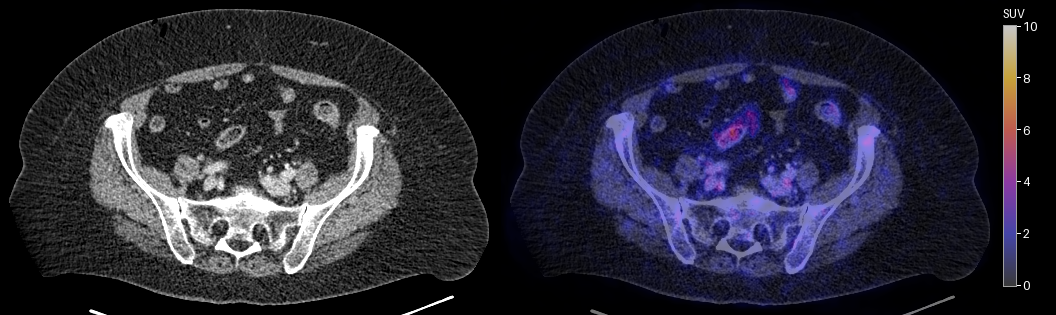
PET/CT with FDG, axial view; left: CT; right: fused PET/CT.
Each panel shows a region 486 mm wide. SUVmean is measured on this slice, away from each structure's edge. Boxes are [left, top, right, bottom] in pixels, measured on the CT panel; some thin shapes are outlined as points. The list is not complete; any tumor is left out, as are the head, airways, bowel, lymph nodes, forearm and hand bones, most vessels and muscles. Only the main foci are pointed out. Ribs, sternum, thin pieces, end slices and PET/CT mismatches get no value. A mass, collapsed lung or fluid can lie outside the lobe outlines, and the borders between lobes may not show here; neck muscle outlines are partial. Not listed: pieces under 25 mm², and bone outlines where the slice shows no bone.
Pelvis.
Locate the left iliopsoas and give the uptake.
Outline 351,137 356,140 357,159 350,182 327,199 319,202 309,199 311,191 301,188 294,179 298,166 314,164 317,179 311,188 313,191 329,175 345,167; SUVmean 1.2.
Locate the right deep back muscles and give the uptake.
At [198, 251, 231, 273]; SUVmean 0.9.
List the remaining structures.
Right gluteus maximus: [111, 217, 166, 256]; SUVmean 0.8
Right ilium: outline 121,112 128,112 133,117 130,143 137,173 161,194 177,200 180,198 177,203 180,224 194,251 191,264 184,264 175,256 167,242 157,206 127,173 118,156 114,134 106,127 106,120; SUVmean 1.7
Left iliac vein: [263, 175, 291, 196]; SUVmean 2.2
Right iliopsoas: [132, 146, 199, 194]; SUVmean 1.1
Right iliac vein: [203, 175, 216, 190]
Left deep back muscles: [243, 254, 277, 276]; SUVmean 1.0
Right gluteus minimus: [109, 138, 123, 173]
Right iliac artery: [203, 163, 225, 173]
Left gluteus medius: outline 385,152 393,158 399,174 399,188 393,205 384,214 339,239 318,244 318,235 332,215 343,204 368,190 378,160; SUVmean 1.1
Left gluteus maximus: [314, 232, 367, 264]; SUVmean 0.9
Right gluteus medius: outline 97,149 108,155 117,176 154,209 162,225 160,233 95,199 89,183 89,164; SUVmean 1.2
Left ilium: outline 366,124 377,129 371,141 373,154 367,176 322,221 302,267 288,273 284,270 283,260 300,231 308,204 325,203 351,182 357,170 357,128; SUVmean 1.9
Sacrum: [180, 189, 303, 264]; SUVmean 1.4
Left iliac artery: [286, 168, 294, 177]